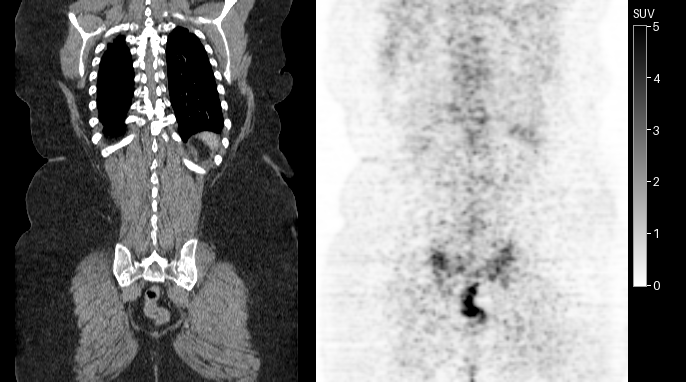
PET/CT with FDG, coronal reformat; CT on the left, PET in inverted gray scale on the right.
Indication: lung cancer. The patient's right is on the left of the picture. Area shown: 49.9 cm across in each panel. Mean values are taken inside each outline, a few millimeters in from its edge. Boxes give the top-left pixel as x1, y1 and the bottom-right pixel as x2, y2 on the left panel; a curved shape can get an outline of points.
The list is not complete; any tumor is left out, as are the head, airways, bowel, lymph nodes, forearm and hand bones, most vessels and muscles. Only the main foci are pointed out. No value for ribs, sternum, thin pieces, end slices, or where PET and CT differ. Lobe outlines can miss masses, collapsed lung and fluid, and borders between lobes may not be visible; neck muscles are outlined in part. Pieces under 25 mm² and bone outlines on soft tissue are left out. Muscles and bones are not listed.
The plane lies in the back part of the trunk.
Structures:
- Lower lobe of the left lung: x1=166 y1=37 x2=221 y2=139; mean SUV 0.9
- Lower lobe of the right lung: x1=97 y1=51 x2=132 y2=132; mean SUV 0.8
- Upper lobe of the left lung: x1=169 y1=26 x2=205 y2=55; mean SUV 0.8
- Upper lobe of the right lung: x1=104 y1=36 x2=126 y2=55
- Spleen: x1=202 y1=135 x2=217 y2=147
Further areas of uptake in the abdomen or pelvis: x1=147 y1=296 x2=162 y2=315 and x1=153 y1=286 x2=158 y2=293; brightest of these: peak above the display maximum of SUV 5.